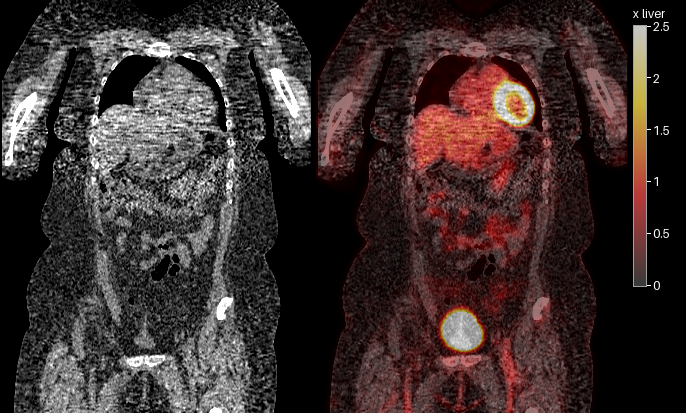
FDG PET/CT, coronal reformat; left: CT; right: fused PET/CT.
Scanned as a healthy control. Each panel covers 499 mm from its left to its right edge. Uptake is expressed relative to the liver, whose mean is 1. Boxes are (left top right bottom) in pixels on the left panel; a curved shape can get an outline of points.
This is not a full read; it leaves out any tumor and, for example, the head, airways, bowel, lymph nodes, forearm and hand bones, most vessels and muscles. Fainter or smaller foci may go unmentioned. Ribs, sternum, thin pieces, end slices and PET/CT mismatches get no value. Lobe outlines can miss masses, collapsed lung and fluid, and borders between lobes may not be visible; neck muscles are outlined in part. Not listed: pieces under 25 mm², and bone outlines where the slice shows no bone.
The plane lies in the front part of the trunk.
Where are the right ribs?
At (124 51 132 55) and (112 62 116 69) and (101 78 106 84) and (94 95 99 102) and (92 116 96 123) and (90 135 95 144) and (92 160 97 167).
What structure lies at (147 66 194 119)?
Right ventricle, mean uptake 0.9 times the liver's.
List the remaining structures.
Left humerus: (271 67 297 118); mean uptake 0.3 times the liver's
Left ventricle: (188 88 211 118); mean uptake 1.4 times the liver's
Left ribs: (183 54 193 58) and (205 64 211 71) and (216 79 221 85) and (224 98 228 106) and (226 120 231 126) and (228 139 232 145) and (228 160 232 169) and (227 182 231 188)
Sternum: (147 42 170 56)
Left femur: (209 407 221 412)
Left femoral vein: (182 344 190 362)
Right middle lobe: (98 76 143 113); mean uptake 0.2 times the liver's
Left ilium: (216 296 231 318); mean uptake 0.3 times the liver's
Urinary bladder: (135 334 153 348); peak above 2.5 times the liver's mean, the top of the scale
Gallbladder: (99 174 111 182)
Liver: (95 105 192 175); mean uptake on this slice 1.0 times the whole liver's mean
Stomach: (126 130 202 179); mean uptake 0.6 times the liver's
Left pubic bone near the pubic tubercle: (145 354 164 367); mean uptake 0.6 times the liver's
Left iliopsoas: (197 306 215 368); mean uptake 0.2 times the liver's
Right humerus: outline 32,92 36,92 33,106 12,141 11,162 5,164 4,158 10,144 13,114 16,107; mean uptake 0.3 times the liver's
Right pubic bone near the pubic tubercle: (127 356 142 367); mean uptake 0.6 times the liver's
Left upper lobe: outline 178,57 184,57 205,67 218,86 223,100 225,131 218,122 219,103 214,92 206,82 175,61; mean uptake 0.2 times the liver's
Myocardium: (179 82 215 122); above 2.5 times the liver's mean, the top of the scale
Right upper lobe: (109 56 154 77); mean uptake 0.2 times the liver's
Left external iliac or femoral artery: (188 337 194 359)
On PET there is increased uptake at (126 310 165 349), in or next to the urinary bladder (peak above 2.5 times the liver's mean, the top of the scale). The bladder's uptake reaches beyond its CT outline.